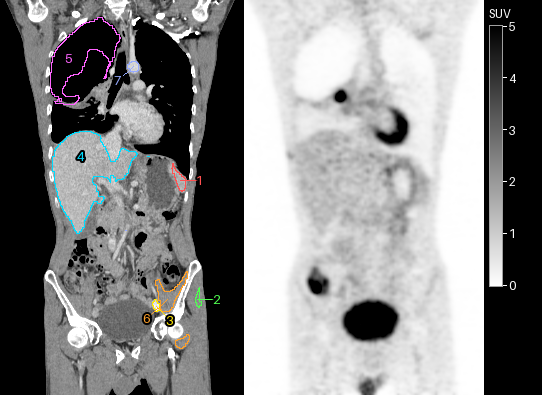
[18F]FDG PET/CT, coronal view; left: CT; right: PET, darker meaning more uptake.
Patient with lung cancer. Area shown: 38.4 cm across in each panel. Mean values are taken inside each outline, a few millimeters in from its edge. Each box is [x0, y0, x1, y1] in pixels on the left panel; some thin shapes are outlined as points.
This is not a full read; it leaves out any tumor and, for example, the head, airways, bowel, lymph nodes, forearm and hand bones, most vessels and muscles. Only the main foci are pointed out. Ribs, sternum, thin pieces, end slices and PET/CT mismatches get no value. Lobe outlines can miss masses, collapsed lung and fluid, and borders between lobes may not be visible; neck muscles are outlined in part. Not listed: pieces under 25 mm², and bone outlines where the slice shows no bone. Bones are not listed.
The plane lies in the middle of the trunk.
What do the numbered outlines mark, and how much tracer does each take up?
1: spleen, SUVmean 1.6
2: left gluteus medius
3: left external iliac vein
4: liver, SUVmean 1.4
5: right upper lobe, SUVmean 0.1
6: left iliopsoas, SUVmean 0.6
7: aorta, SUVmean 1.0
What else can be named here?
Urinary bladder: [119, 332, 135, 338]
Gallbladder: [82, 208, 96, 233]; SUVmean 0.8
Left lower lobe: outline 162,137 168,142 187,144 187,176 178,169 177,162 171,156 143,152 135,147 143,146 144,144 159,144; SUVmean 0.4
Right lower lobe: [52, 102, 116, 141]; SUVmean 0.6
Right middle lobe: [76, 86, 100, 113]
Left upper lobe: [135, 24, 192, 143]; SUVmean 0.2
Pancreas: [106, 206, 123, 222] and [137, 193, 146, 209]; SUVmean 1.3
Stomach: [138, 156, 177, 213]; SUVmean 1.6
Myocardium: outline 151,110 161,114 164,120 164,130 159,140 154,143 143,143 135,138 135,132 143,137 150,138 156,135 160,128 160,122 151,113; peak above SUV 5, the top of the scale
Left atrium: [113, 99, 149, 130]; SUVmean 1.5
Right atrium: [118, 124, 123, 128]
Left ventricle: [137, 112, 159, 137]; SUVmean 3.1
Left iliac artery: [152, 286, 156, 296]
Right common iliac artery: [113, 236, 123, 258]
Right external iliac artery: [93, 299, 96, 304]
Right external iliac vein: [92, 307, 98, 317]
Inferior vena cava: [101, 124, 120, 160] and [111, 176, 115, 186] and [109, 237, 114, 242]; SUVmean 1.1
Portal and splenic vein: [94, 177, 108, 185] and [115, 195, 122, 205] and [133, 204, 137, 207]
Pulmonary artery: [132, 80, 143, 90]; SUVmean 1.2
Right gluteus medius: [47, 299, 50, 310]
Left gluteus minimus: [188, 280, 197, 313]; SUVmean 0.6
Right gluteus minimus: [49, 286, 61, 319]; SUVmean 0.6
Right iliopsoas: [63, 279, 92, 317] and [63, 347, 77, 356]; SUVmean 0.9
On PET there is increased uptake at [100, 309, 152, 339], in or next to the urinary bladder (peak above SUV 5, the top of the scale).
There is increased uptake outside the named organs at [64, 277, 82, 293] (peak above SUV 5, the top of the scale). Uptake is also increased at [100, 301, 151, 320] (peak above SUV 5, the top of the scale).